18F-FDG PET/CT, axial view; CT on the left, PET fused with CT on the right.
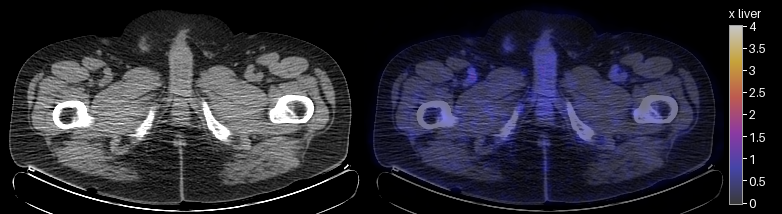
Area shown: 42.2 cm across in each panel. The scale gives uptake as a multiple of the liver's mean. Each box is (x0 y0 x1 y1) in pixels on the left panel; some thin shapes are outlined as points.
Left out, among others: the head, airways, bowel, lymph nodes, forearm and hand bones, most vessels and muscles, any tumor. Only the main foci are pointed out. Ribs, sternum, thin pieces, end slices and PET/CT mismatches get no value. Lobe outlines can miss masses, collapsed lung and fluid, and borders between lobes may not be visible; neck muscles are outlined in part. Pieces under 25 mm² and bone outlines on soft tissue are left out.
Pelvis.
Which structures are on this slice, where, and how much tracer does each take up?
Left gluteus maximus, (224 139 301 183), mean uptake 0.2 times the liver's. Right gluteus maximus, (55 142 132 179), mean uptake 0.3 times the liver's. Left iliopsoas at (270 88 278 96). Left inferior pubic (ischiopubic) ramus and ischium: outline 202,102 206,104 213,118 229,132 226,140 217,138 208,127. Right inferior pubic (ischiopubic) ramus and ischium: (135 110 153 137). The left femur is at (270 95 313 123), mean uptake 0.4 times the liver's. Right femur (52 100 93 129): mean uptake 0.5 times the liver's.